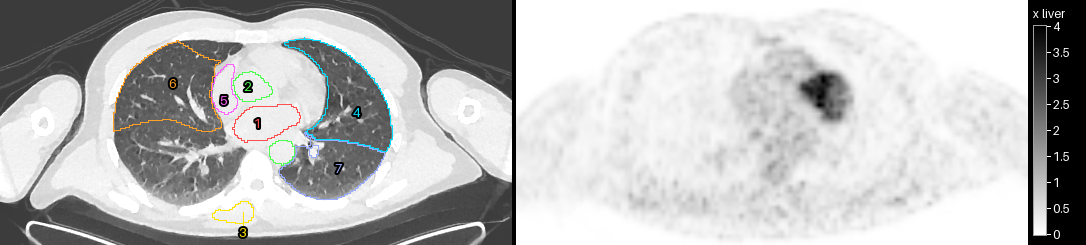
FDG PET/CT, transverse slice (lung window); left: CT; right: PET, darker meaning more uptake.
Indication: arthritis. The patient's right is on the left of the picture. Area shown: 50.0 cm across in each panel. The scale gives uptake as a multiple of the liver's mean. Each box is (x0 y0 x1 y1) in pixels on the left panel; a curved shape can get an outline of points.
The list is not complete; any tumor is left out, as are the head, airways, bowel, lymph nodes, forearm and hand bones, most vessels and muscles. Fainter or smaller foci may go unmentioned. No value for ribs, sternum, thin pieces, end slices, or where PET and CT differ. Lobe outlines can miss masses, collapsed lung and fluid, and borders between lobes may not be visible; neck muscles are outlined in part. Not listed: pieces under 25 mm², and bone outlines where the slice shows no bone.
Chest.
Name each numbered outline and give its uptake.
1: left atrium, mean uptake 0.8 times the liver's
2: aorta, mean uptake 0.8 times the liver's
3: right deep back muscles, mean uptake 0.6 times the liver's
4: left upper lobe, mean uptake 0.3 times the liver's
5: right atrium, mean uptake 0.8 times the liver's
6: right middle lobe, mean uptake 0.2 times the liver's
7: left lower lobe, mean uptake 0.3 times the liver's
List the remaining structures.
Right lower lobe: (113 120 244 205); mean uptake 0.3 times the liver's
Right upper lobe: (179 39 240 61)
Myocardium: (289 73 323 109); peak above 4 times the liver's mean, the top of the scale
Right ventricle: (249 47 300 82); mean uptake 0.9 times the liver's
Left deep back muscles: (261 201 302 222); mean uptake 0.5 times the liver's
Left humerus: (457 97 479 124); mean uptake 0.4 times the liver's
Right humerus: (30 108 54 136); mean uptake 0.2 times the liver's
Left scapula: outline 401,180 406,180 406,185 397,193 368,205 368,198 375,197 391,184
Right scapula: (110 192 139 211)
Sternum: (234 30 268 42)
Vertebrae (parts of two levels): (221 151 292 208) and (252 200 263 210); mean uptake 0.9 times the liver's
Right ribs: (180 33 187 38) and (109 69 126 102) and (106 138 117 165) and (127 183 148 205) and (177 192 224 214)
Left ribs: (314 32 351 55) and (383 89 396 114) and (391 132 400 149) and (372 163 390 185) and (290 192 348 209)